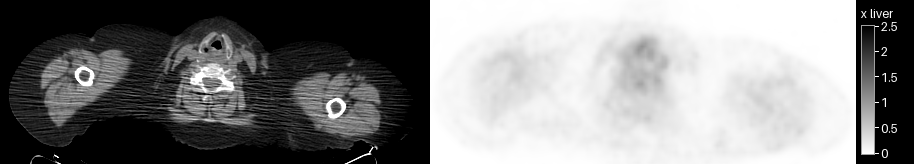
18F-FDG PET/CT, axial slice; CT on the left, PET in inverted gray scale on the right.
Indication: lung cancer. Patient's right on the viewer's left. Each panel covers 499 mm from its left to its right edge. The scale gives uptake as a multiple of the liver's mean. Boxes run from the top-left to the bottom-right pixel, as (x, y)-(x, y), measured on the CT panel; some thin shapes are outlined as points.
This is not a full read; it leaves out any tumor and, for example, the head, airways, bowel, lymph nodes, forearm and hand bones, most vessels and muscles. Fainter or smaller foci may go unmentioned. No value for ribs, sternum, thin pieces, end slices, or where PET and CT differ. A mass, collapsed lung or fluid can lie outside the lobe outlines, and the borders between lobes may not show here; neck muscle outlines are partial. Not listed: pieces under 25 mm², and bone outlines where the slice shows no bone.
Middle of the neck.
Left humerus, (327, 97)-(345, 117), mean uptake 0.4 times the liver's. The right humerus is at (74, 66)-(93, 85), mean uptake 0.5 times the liver's. Cervical vertebrae (parts of two levels): (209, 64)-(216, 67) and (190, 66)-(234, 99).